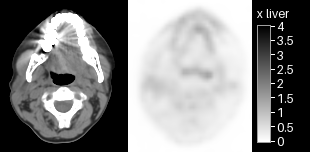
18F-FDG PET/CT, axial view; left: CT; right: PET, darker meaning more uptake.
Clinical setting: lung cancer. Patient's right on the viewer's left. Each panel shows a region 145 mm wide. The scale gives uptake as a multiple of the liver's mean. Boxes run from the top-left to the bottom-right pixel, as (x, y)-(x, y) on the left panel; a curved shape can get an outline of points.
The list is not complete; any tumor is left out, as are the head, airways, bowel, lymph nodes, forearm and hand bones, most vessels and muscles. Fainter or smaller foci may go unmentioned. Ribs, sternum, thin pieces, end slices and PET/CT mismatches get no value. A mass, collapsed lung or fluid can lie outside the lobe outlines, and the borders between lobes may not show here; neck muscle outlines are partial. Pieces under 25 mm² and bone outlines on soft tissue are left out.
Level of the upper cervical spine.
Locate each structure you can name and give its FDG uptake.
[{"structure": "cervical vertebra", "location": "outline (61, 87) (67, 88) (73, 94) (70, 99) (52, 101) (54, 109) (59, 113) (68, 112) (74, 100) (81, 98) (80, 93) (86, 97) (81, 101) (81, 107) (71, 116) (69, 125) (59, 127) (58, 119) (45, 108) (42, 97) (46, 93) (45, 99) (52, 100) (53, 94)"}]